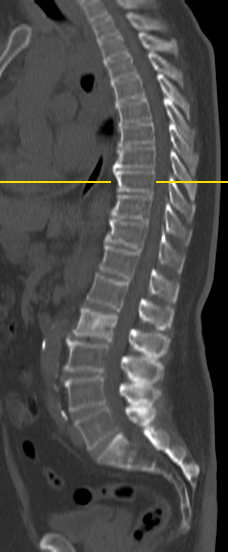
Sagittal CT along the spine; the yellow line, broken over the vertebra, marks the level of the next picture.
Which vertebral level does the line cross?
The line runs through the body of T9.
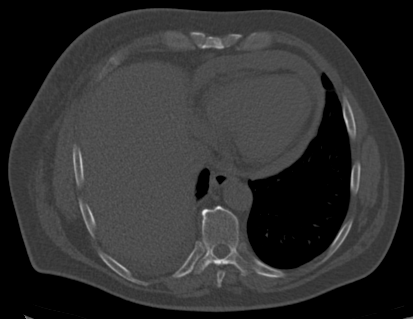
Axial CT, bone window.
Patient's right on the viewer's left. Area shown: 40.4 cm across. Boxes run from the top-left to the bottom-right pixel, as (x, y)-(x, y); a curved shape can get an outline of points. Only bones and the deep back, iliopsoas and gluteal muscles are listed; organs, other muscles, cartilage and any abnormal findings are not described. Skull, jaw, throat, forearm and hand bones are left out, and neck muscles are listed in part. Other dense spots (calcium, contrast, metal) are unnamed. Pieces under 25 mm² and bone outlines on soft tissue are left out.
Part of T8: (217, 270)-(224, 286). T9 vertebra: (194, 206)-(251, 274). The left 6th rib is at (344, 97)-(355, 138). Left 7th rib at (350, 164)-(360, 193). Left 8th rib at (318, 222)-(351, 264). Left 9th rib: (252, 259)-(284, 277). Right 5th rib: (108, 58)-(112, 69). Right 6th rib at (73, 145)-(83, 187). The right 7th rib is at (79, 200)-(95, 238). Right 8th rib: outline (101, 253) (106, 254) (126, 268) (135, 279) (147, 284) (135, 283) (111, 269) (105, 263). Right 9th rib: outline (198, 242) (202, 245) (203, 252) (192, 269) (184, 275) (173, 277) (173, 274) (186, 261). The sternum is at (199, 36)-(225, 48). Left deep back muscles: (225, 268)-(267, 289). Right deep back muscles at (173, 268)-(215, 290).